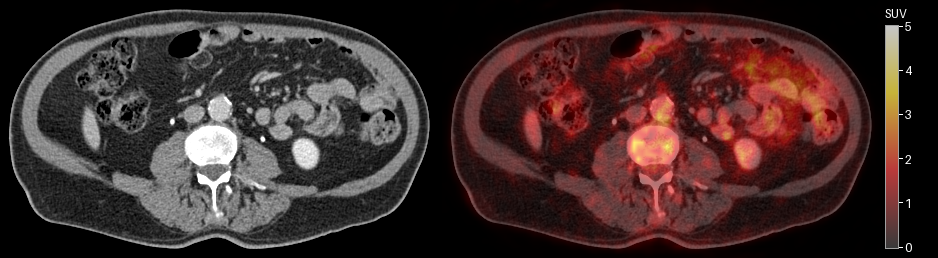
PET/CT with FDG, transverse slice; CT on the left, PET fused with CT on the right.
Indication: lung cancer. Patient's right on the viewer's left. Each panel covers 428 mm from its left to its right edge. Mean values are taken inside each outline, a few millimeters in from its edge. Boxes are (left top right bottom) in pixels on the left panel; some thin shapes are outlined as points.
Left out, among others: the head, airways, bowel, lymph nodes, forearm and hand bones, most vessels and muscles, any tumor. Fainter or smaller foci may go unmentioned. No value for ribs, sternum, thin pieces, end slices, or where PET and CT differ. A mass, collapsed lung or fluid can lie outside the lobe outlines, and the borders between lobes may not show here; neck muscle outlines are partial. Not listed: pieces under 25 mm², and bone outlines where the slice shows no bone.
The slice passes through the abdomen.
| Structure | Location | Uptake |
|---|---|---|
| left kidney | (292 138 318 168) | - |
| liver | (82 109 100 148) | - |
| aorta | (207 95 231 119) | SUVmean about 2.2 |
| inferior vena cava | (184 104 203 122) | SUVmean about 1.1 |
| left deep back muscles | (221 187 284 230) | SUVmean about 0.6 |
| right deep back muscles | (145 189 211 230) | SUVmean about 0.7 |
| left psoas | (242 138 277 179) | SUVmean about 0.9 |
| right psoas | (150 134 184 180) | SUVmean about 0.8 |
| vertebra | (185 126 237 165) and (198 172 229 208) and (253 183 263 188) | SUVmean about 2.4 |